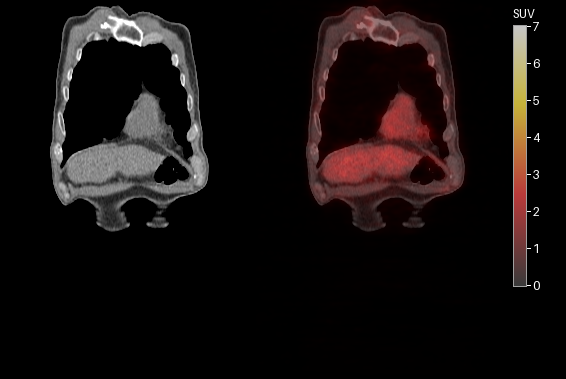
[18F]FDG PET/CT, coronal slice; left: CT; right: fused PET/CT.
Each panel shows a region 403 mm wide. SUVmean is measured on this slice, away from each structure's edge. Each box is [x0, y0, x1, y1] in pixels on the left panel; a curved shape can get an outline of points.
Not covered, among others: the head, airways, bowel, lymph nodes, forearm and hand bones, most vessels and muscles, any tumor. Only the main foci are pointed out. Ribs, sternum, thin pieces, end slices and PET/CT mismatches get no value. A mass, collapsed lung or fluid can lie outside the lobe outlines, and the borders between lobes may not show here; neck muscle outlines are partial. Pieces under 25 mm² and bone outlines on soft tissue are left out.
The plane lies in the front part of the trunk.
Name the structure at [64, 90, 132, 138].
Right middle lobe, SUVmean about 0.2.
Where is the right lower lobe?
Outline 76,135 98,137 101,140 71,151 62,164 64,157 63,144 67,137 75,137.
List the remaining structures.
Left upper lobe: [135, 45, 190, 155]; SUVmean about 0.3
Left ribs: [176, 56, 177, 65] and [179, 75, 183, 85] and [187, 96, 191, 110]
Liver: [67, 144, 163, 183]; SUVmean about 1.9
Right upper lobe: [70, 41, 140, 98]; SUVmean about 0.2
Right ribs: [76, 49, 81, 59] and [68, 69, 72, 80] and [63, 88, 68, 100] and [59, 113, 64, 134]
Sternum: [110, 17, 142, 44]
Right ventricle: [126, 94, 163, 134]; SUVmean about 1.9